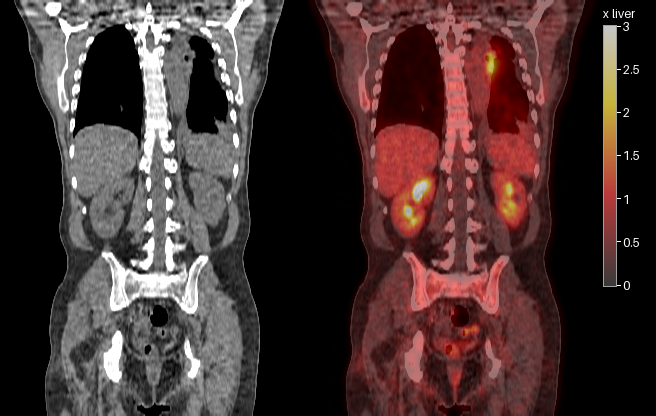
FDG PET/CT, coronal slice; CT on the left, PET fused with CT on the right.
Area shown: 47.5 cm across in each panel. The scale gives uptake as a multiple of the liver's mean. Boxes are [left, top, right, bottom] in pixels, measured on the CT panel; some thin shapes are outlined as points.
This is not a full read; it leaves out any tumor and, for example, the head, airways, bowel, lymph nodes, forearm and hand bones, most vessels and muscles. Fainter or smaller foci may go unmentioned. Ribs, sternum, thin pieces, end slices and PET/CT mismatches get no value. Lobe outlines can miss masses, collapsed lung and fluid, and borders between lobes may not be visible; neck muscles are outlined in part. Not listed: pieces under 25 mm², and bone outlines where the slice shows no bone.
The plane lies in the back part of the trunk.
[{"structure": "left kidney", "location": "[189, 172, 224, 224]", "uptake": "mean uptake 1.4 times the liver's"}, {"structure": "right kidney", "location": "[90, 178, 133, 237]", "uptake": "mean uptake 1.6 times the liver's"}, {"structure": "liver", "location": "[75, 125, 137, 196]", "uptake": "mean uptake on this slice 1.0 times the whole liver's mean"}, {"structure": "left lower lobe", "location": "[209, 84, 224, 108] and [188, 106, 201, 127]"}, {"structure": "right lower lobe", "location": "[75, 63, 141, 133]", "uptake": "mean uptake 0.3 times the liver's"}, {"structure": "left upper lobe", "location": "[200, 41, 210, 52]"}, {"structure": "right upper lobe", "location": "[84, 25, 137, 74]", "uptake": "mean uptake 0.3 times the liver's"}, {"structure": "spleen", "location": "[185, 138, 232, 177]", "uptake": "mean uptake 1.0 times the liver's"}, {"structure": "aorta", "location": "[165, 53, 183, 115]", "uptake": "mean uptake 0.7 times the liver's"}, {"structure": "left deep back muscles", "location": "[153, 0, 169, 21]", "uptake": "mean uptake 0.5 times the liver's"}, {"structure": "right deep back muscles", "location": "[127, 0, 144, 21]", "uptake": "mean uptake 0.4 times the liver's"}, {"structure": "left gluteus maximus", "location": "[203, 294, 240, 415]", "uptake": "mean uptake 0.4 times the liver's"}, {"structure": "right gluteus maximus", "location": "[64, 300, 85, 352] and [77, 382, 87, 409] and [68, 366, 74, 374]", "uptake": "mean uptake 0.4 times the liver's"}, {"structure": "left gluteus medius", "location": "[198, 266, 218, 306]", "uptake": "mean uptake 0.4 times the liver's"}, {"structure": "right gluteus medius", "location": "[78, 256, 109, 312]", "uptake": "mean uptake 0.5 times the liver's"}, {"structure": "right psoas", "location": "[130, 178, 142, 243]"}, {"structure": "left ilium", "location": "[184, 256, 207, 312]", "uptake": "mean uptake 1.0 times the liver's"}, {"structure": "left hip bone", "location": "[184, 338, 199, 377]"}, {"structure": "right ilium", "location": "[102, 253, 126, 309]", "uptake": "mean uptake 1.0 times the liver's"}, {"structure": "right hip bone", "location": "[104, 332, 121, 381]", "uptake": "mean uptake 0.7 times the liver's"}, {"structure": "sacrum", "location": "[123, 269, 186, 309]", "uptake": "mean uptake 1.0 times the liver's"}, {"structure": "left scapula", "location": "outline 236,0 251,0 246,8 242,9 240,18 238,19 233,31 237,53 236,65 241,84 242,102 236,102 236,94 238,93 239,81 237,75 235,74 236,53 233,38 231,37 230,31 227,27 222,27 221,24 215,24 214,27 213,24 209,24 209,22 228,22 233,13 236,12", "uptake": "mean uptake 0.4 times the liver's"}, {"structure": "right scapula", "location": "outline 60,19 67,22 72,28 77,28 78,25 86,25 82,30 72,30 66,41 67,68 63,75 63,90 68,103 66,112 63,112 61,108 57,87 57,78 63,71 66,62 66,38 and [46, 3, 60, 18]", "uptake": "mean uptake 0.5 times the liver's"}, {"structure": "vertebrae (parts of 17 levels)", "location": "[146, 3, 150, 12] and [143, 16, 153, 24] and [133, 22, 146, 33] and [151, 22, 167, 33] and [140, 34, 145, 49] and [154, 34, 159, 43] and [142, 50, 160, 65] and [143, 66, 161, 77] and [144, 78, 164, 93] and [146, 94, 166, 105] and [146, 106, 167, 121] and [145, 122, 167, 140] and [144, 141, 153, 155] and [161, 141, 168, 152] and [142, 160, 150, 171] and [164, 160, 169, 168] and [146, 178, 150, 190] and [165, 178, 170, 187] and [166, 197, 172, 209] and [147, 200, 151, 209] and [144, 219, 152, 230] and [167, 219, 179, 230] and [143, 238, 153, 249] and [165, 238, 184, 252] and [166, 253, 184, 271] and [131, 260, 150, 268]", "uptake": "mean uptake 1.0 times the liver's"}, {"structure": "right ribs", "location": "[126, 25, 131, 30] and [135, 34, 139, 43] and [86, 38, 93, 46] and [138, 47, 141, 55] and [79, 53, 85, 65] and [140, 63, 141, 68] and [75, 72, 79, 80] and [72, 84, 78, 96] and [71, 100, 76, 112] and [70, 119, 74, 130] and [69, 144, 73, 159] and [140, 163, 142, 168] and [72, 178, 75, 187] and [83, 206, 85, 212]"}, {"structure": "left ribs", "location": "[169, 22, 178, 27] and [201, 28, 210, 37] and [162, 34, 169, 40] and [212, 44, 219, 52] and [160, 47, 164, 55] and [219, 59, 225, 68] and [222, 75, 229, 83] and [227, 91, 232, 102] and [230, 113, 235, 124] and [233, 134, 237, 146] and [170, 141, 174, 149] and [173, 163, 176, 171] and [234, 166, 237, 177] and [228, 194, 230, 199]"}]
Increased uptake in or close to the left kidney lies at [203, 210, 205, 212], [206, 185, 210, 193] and [208, 203, 212, 209]; highest among them: peak uptake 2.7 times the liver's mean. On PET there is increased uptake at [103, 206, 115, 224] and [112, 181, 126, 199], in or next to the right kidney (brightest of these: peak above 3 times the liver's mean, the top of the scale).
There is a focus of increased uptake in the chest, left of the midline (peak uptake 2.5 times the liver's mean), at [184, 50, 197, 80].